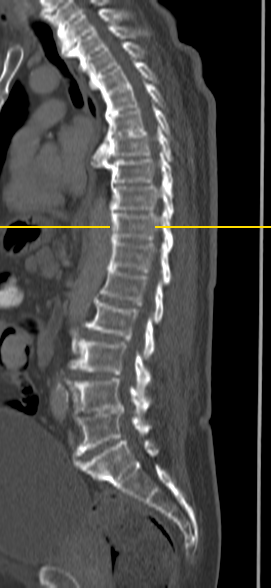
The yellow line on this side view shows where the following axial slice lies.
The slice is at T11.
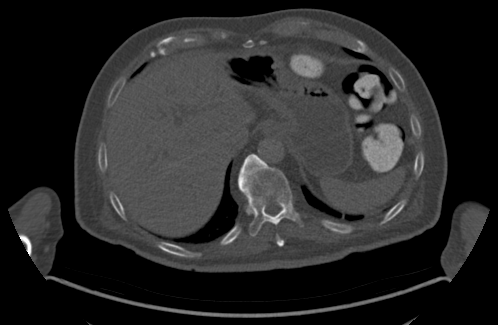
Transverse CT slice, bone window.
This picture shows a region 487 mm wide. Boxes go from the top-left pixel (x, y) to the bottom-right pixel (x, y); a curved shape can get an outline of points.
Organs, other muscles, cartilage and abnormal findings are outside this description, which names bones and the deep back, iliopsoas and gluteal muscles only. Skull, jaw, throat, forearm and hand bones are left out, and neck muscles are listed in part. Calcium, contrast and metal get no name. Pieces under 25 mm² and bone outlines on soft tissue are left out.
On this slice:
Part of T10: (276, 235) to (283, 245)
T11 vertebra: (239, 155) to (301, 236)
Left 6th rib: (353, 41) to (364, 51)
Left 7th rib: (388, 69) to (404, 88)
Left 8th rib: (411, 115) to (420, 134)
Left 9th rib: (414, 152) to (423, 176)
Left 10th rib: (381, 200) to (406, 223)
Left 11th rib: (324, 221) to (353, 233)
Right 7th rib: (108, 78) to (126, 105)
Right 8th rib: (99, 143) to (106, 169)
Right 9th rib: (110, 192) to (124, 219)
Right 10th rib: (157, 241) to (200, 256)
Right 11th rib: (221, 226) to (240, 245)
Right humerus: (22, 235) to (30, 247)
Left deep back muscles: (282, 223) to (327, 242)
Right deep back muscles: (231, 226) to (273, 251)